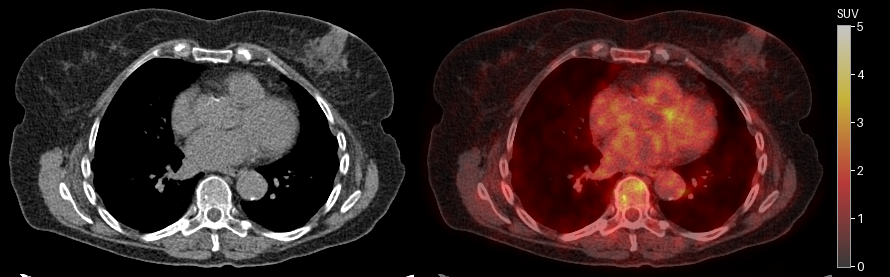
18F-FDG PET/CT, transverse slice; left: CT; right: fused PET/CT.
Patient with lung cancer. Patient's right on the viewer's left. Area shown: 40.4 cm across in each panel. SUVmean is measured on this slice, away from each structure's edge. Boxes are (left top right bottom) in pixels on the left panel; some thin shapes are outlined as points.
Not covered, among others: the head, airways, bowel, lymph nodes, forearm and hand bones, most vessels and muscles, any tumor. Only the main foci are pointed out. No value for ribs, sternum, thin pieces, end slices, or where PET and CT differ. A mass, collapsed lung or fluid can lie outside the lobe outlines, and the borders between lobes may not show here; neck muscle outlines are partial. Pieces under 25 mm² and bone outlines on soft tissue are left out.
Chest.
Structures:
- Left lower lobe: (241 158 337 231); SUVmean 0.8
- Right lower lobe: (92 147 202 232); SUVmean 0.8
- Right middle lobe: (92 64 200 165); SUVmean 0.7
- Left upper lobe: (284 78 337 160); SUVmean 0.5
- Right upper lobe: (138 59 193 75)
- Myocardium: (240 96 299 155); SUVmean 1.9
- Left atrium: (187 127 256 168); SUVmean 1.9
- Right atrium: (171 89 197 135); SUVmean 1.9
- Left ventricle: (235 109 285 146); SUVmean 2.2
- Right ventricle: (211 72 265 106); SUVmean 1.7
- Aorta: (195 95 228 126) and (237 170 266 200); SUVmean 1.8
- Left deep back muscles: (220 232 263 252); SUVmean 0.9
- Right deep back muscles: (167 230 210 251); SUVmean 1.0
- Left scapula: (341 192 359 211)
- Right scapula: (59 183 90 221)
- Sternum: (192 47 232 62)
- Vertebrae (parts of two levels): (183 176 246 235) and (212 233 217 249); SUVmean 2.3
- Right ribs: (129 56 146 74) and (89 122 97 149) and (81 159 89 177) and (84 186 94 203) and (189 206 195 213) and (100 210 123 232) and outline 187,215 188,220 180,230 155,239 142,238 171,226
- Left ribs: (317 98 333 123) and (338 133 345 149) and (340 155 348 174) and (324 186 339 212) and (241 220 251 228) and (262 227 308 240)